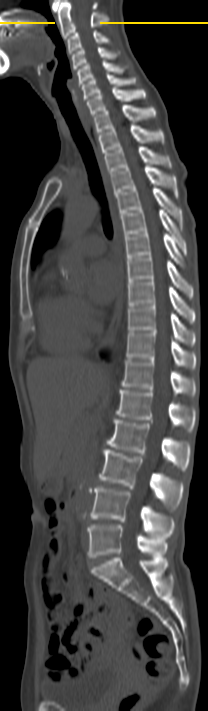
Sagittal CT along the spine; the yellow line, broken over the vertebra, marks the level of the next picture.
The line runs through the body of C2.
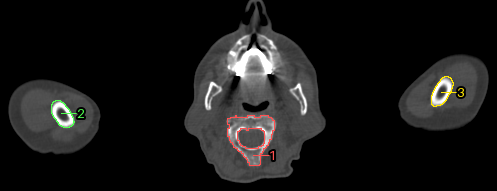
Axial CT, bone window.
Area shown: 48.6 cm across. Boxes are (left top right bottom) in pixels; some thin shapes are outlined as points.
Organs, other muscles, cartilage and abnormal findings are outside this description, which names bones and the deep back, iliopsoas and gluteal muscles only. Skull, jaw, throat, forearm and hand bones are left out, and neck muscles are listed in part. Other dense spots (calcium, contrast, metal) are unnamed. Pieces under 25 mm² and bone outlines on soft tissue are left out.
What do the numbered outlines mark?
1: C2 vertebra
2: right humerus
3: left humerus